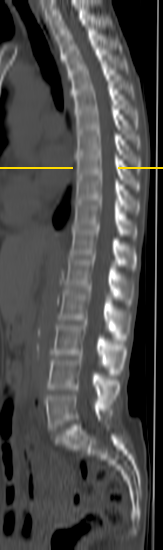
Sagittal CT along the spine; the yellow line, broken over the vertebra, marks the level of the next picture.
The slice is at T9.
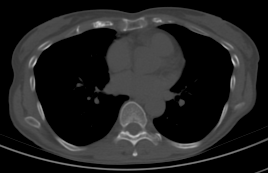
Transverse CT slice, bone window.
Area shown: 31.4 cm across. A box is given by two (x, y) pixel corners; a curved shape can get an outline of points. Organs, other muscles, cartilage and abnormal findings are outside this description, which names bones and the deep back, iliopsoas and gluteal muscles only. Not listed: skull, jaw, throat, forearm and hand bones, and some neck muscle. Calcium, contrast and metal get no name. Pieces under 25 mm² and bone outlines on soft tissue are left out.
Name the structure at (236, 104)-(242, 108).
Left scapula.
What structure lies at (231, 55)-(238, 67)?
Left 6th rib.
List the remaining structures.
Left 7th rib: (230, 76)-(234, 90)
Left 8th rib: (216, 104)-(227, 128)
Left 5th rib: (222, 42)-(233, 50)
Right scapula: (25, 116)-(39, 127)
Right 7th rib: (30, 76)-(34, 91)
Right 4th rib: (71, 29)-(79, 34)
T9 vertebra: (119, 102)-(146, 127) and (114, 131)-(158, 144)
Right deep back muscles: (98, 141)-(130, 157)
Left 4th rib: (194, 28)-(206, 34)
Right 6th rib: (29, 57)-(35, 68)
Left 9th rib: (169, 142)-(201, 148)
Right 5th rib: (38, 42)-(50, 50)
Right 9th rib: (56, 138)-(84, 150)
Right 8th rib: (37, 103)-(44, 121)
Left deep back muscles: (138, 142)-(168, 156)
Sternum: (122, 18)-(145, 30)